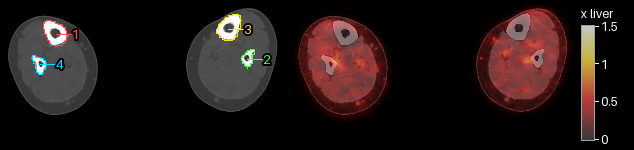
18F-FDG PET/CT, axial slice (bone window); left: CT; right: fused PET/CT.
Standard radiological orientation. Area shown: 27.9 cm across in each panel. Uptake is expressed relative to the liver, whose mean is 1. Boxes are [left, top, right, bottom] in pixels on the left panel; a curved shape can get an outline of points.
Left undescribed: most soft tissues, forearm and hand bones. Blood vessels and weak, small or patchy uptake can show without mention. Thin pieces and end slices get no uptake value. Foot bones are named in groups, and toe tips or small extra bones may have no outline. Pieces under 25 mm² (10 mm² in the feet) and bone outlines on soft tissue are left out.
Lower legs.
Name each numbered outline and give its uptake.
1: right tibia, mean uptake 0.1 times the liver's
2: left fibula
3: left tibia, mean uptake 0.1 times the liver's
4: right fibula